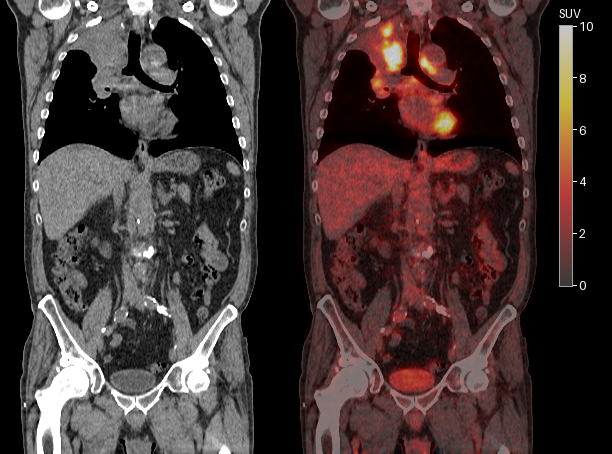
PET/CT with FDG, coronal slice; left: CT; right: fused PET/CT.
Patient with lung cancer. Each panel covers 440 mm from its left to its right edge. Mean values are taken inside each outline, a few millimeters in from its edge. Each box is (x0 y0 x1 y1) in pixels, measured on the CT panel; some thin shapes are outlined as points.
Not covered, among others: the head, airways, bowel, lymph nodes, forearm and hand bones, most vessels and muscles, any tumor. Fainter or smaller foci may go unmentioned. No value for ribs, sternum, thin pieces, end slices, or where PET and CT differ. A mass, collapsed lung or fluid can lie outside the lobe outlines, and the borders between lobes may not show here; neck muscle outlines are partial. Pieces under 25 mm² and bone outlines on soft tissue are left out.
The plane lies in the middle of the trunk.
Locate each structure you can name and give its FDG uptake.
Structures:
- Left adrenal gland: (158 186 174 203)
- Urinary bladder: (110 368 154 391); peak SUV 4.5 in this picture
- Right kidney: (91 238 97 245)
- Liver: (38 144 117 239) and (123 161 130 181); SUVmean 2.2
- Left lower lobe: (150 99 241 164); SUVmean 0.3, well below the liver
- Right lower lobe: (38 62 136 162); SUVmean 0.4, well below the liver
- Right middle lobe: (87 68 93 76)
- Left upper lobe: (152 19 225 112); SUVmean 0.5, well below the liver
- Right upper lobe: (62 51 92 67)
- Pancreas: (177 184 190 202); SUVmean 1.2, below the liver
- Spleen: (226 161 239 175); SUVmean 1.5, below the liver
- Stomach: (149 150 199 175); SUVmean 2.5, similar to the liver
- Myocardium: (160 116 176 132); peak SUV 9.5 in this picture
- Left atrium: (122 96 155 127); SUVmean 2.2, similar to the liver
- Aorta: (132 178 154 232) and (145 47 166 65) and (135 266 143 271); SUVmean 2.0, similar to the liver
- Left iliac artery: outline 144,295 153,296 157,305 164,306 173,313 173,316 159,312 155,307 153,309 147,307 144,303; SUVmean 1.9, similar to the liver
- Right iliac artery: outline 121,306 125,306 127,310 124,320 117,322 110,333 103,333 102,328 114,324 114,313; SUVmean 2.3, similar to the liver
- Left common iliac vein: (130 291 144 310); SUVmean 1.6, below the liver
- Left external iliac vein: (169 347 176 361)
- Right common iliac vein: (122 291 132 303); SUVmean 1.8, below the liver
- Right iliac vein: (97 338 102 350)
- Inferior vena cava: (111 159 124 209) and (123 263 136 288); SUVmean 2.0, similar to the liver
- Portal and splenic vein: (170 184 176 188)
- Pulmonary artery: (155 69 174 85) and (105 77 121 85); SUVmean 1.6, below the liver
- Left gluteus medius: (226 326 239 369); SUVmean 0.9
- Right gluteus medius: (29 311 45 384); SUVmean 0.7
- Left gluteus minimus: (216 328 230 374); SUVmean 0.7
- Right gluteus minimus: (39 323 57 380); SUVmean 0.6
- Left iliopsoas: outline 169,291 176,293 186,315 191,334 195,334 210,320 216,311 220,310 216,320 202,336 202,339 192,352 184,357 177,357 174,311 170,307 and (201 385 218 412); SUVmean 0.9
- Right iliopsoas: (59 287 110 355); SUVmean 0.9
- Left hip bone: outline 227,304 231,304 235,308 236,316 220,330 215,344 210,349 207,365 195,367 187,373 184,379 185,391 182,389 180,391 172,391 168,385 165,385 157,400 144,414 136,406 136,396 145,394 159,385 175,362 179,362 195,352 200,341 208,333; SUVmean 0.9
- Right ilium and acetabulum: outline 45,295 52,296 56,310 71,337 79,348 97,364 101,371 103,385 96,393 90,391 92,385 82,372 74,369 64,369 64,366 60,365 62,349 57,340 56,332 43,310 38,307 40,300; SUVmean 0.8
- Right pubic bone: (111 390 133 414); SUVmean 1.2
- Left clavicle: (183 2 192 12)
- Right clavicle: (87 2 97 10)
- Left femur: (187 370 208 393) and (218 445 230 453); SUVmean 0.6
- Right femur: (35 366 88 453); SUVmean 0.5
- Left humerus: (210 0 235 16); SUVmean 0.4
- Right humerus: (38 0 69 20); SUVmean 0.4
- Right scapula: (75 2 78 5)
- Vertebrae (parts of three levels): (126 0 152 10) and (133 11 145 16) and (143 251 152 256); SUVmean 1.4
- Right ribs: (86 17 100 25) and (67 34 77 42) and (59 53 66 59) and (52 69 59 80) and (46 92 52 100) and (41 109 47 117) and (38 128 43 138) and (34 150 38 162) and (34 180 37 190) and (36 214 41 222)
- Left ribs: (178 19 191 29) and (202 38 211 46) and (213 58 221 65) and (219 75 227 83) and (226 96 232 106) and (232 116 239 128) and (238 137 244 147) and (243 159 247 170) and (244 188 249 196) and (240 219 245 230)
Increased uptake in or close to the urinary bladder lies at (124 370 133 376), (124 377 133 382) and (133 383 144 385); highest among them: peak SUV 4.5 in this picture.
Increased uptake in the chest, right of the midline covers (93 21 124 72) (peak above SUV 10, the top of the scale). There is a focus of increased uptake in the chest, near the midline, next to the aorta and the pulmonary artery (peak above SUV 10, the top of the scale), at (139 53 157 74). Focal uptake in the chest, right of the midline, next to the right lower lobe, at (92 69 108 95): peak SUV 6.9 in this picture. Focal uptake in the chest, near the midline, at (120 77 143 91): peak SUV 5.5 in this picture. A focus of increased uptake lies in the chest, left of the midline, at (156 98 163 104); peak SUV 4.4 in this picture. A focus of increased uptake lies in the chest, right of the midline, at (95 60 96 63); peak SUV 3.1 in this picture.